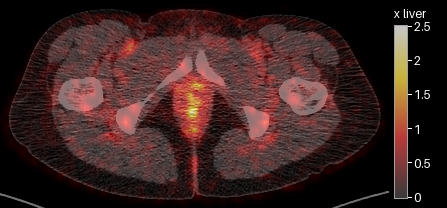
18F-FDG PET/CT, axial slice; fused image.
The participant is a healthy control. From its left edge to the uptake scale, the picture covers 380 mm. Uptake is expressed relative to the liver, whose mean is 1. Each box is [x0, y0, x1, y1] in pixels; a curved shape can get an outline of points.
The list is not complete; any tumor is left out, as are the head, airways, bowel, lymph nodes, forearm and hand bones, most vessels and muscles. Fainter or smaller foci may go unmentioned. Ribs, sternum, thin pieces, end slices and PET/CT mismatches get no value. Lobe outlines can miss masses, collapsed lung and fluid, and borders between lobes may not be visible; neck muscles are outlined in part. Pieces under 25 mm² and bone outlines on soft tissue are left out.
Pelvic level.
On this slice:
Left gluteus maximus: [216, 111, 335, 177]; mean uptake 0.2 times the liver's
Right gluteus maximus: [56, 113, 173, 180]; mean uptake 0.2 times the liver's
Left iliopsoas: [270, 58, 287, 77]; mean uptake 0.2 times the liver's
Right iliopsoas: [97, 61, 109, 77]
Left ischium: [242, 105, 269, 138]; mean uptake 0.5 times the liver's
Left pubic bone: [196, 47, 223, 87]
Right ischium: [116, 98, 147, 134]; mean uptake 0.6 times the liver's
Right pubic bone: outline 185,53 189,53 192,61 190,70 181,77 157,87 181,64
Left femur: [279, 77, 327, 114]; mean uptake 0.4 times the liver's
Right femur: [58, 76, 102, 111]; mean uptake 0.4 times the liver's